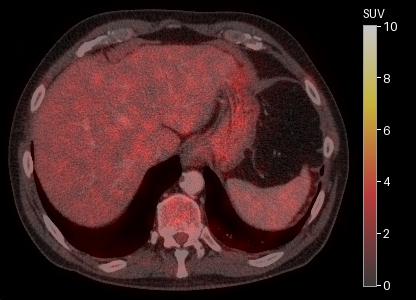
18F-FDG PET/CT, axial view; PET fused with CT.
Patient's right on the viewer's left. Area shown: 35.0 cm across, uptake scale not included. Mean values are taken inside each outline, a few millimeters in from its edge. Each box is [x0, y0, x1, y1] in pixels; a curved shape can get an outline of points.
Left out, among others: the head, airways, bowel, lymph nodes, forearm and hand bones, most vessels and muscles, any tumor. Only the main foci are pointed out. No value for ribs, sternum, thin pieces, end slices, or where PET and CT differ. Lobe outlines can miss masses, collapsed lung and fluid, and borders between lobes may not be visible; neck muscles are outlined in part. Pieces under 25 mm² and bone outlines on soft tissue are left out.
Level of the lung bases and upper abdomen.
On this slice:
- Liver: [32, 45, 236, 225]; mean SUV 2.1
- Lower lobe of the left lung: outline 206,168 218,179 233,213 251,228 271,232 292,228 310,209 307,218 292,239 270,250 251,253 226,245 209,225 206,213 208,192 203,174; mean SUV 0.8, well below the liver
- Lower lobe of the right lung: outline 172,157 178,157 181,169 178,178 156,200 147,239 122,256 102,258 72,245 49,218 35,182 36,177 51,207 72,225 102,231 123,218 136,199 146,174; mean SUV 0.6, well below the liver
- Spleen: [226, 166, 310, 228]; mean SUV 1.9, similar to the liver
- Stomach with its contents: [197, 77, 259, 170]; mean SUV 2.3, similar to the liver
- Aorta: [180, 171, 204, 193]; mean SUV 1.5, below the liver
- IVC: [152, 146, 167, 159]
- Left paraspinal muscles: [188, 254, 244, 275]; mean SUV 0.7
- Right paraspinal muscles: [129, 254, 176, 275]; mean SUV 0.9
- Vertebrae (parts of two levels): [157, 194, 204, 256] and [176, 249, 187, 276]; mean SUV 2.6
- Right ribs: [31, 85, 44, 110] and [23, 151, 31, 176] and [43, 215, 68, 248] and [152, 233, 155, 242] and [100, 260, 125, 271]
- Left ribs: [305, 80, 319, 104] and [325, 137, 332, 156] and [309, 191, 324, 222] and [201, 228, 219, 250] and [249, 252, 282, 265]